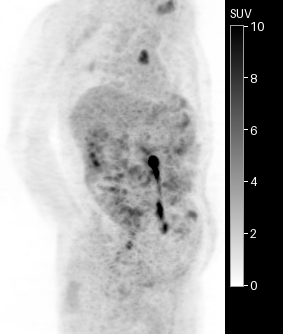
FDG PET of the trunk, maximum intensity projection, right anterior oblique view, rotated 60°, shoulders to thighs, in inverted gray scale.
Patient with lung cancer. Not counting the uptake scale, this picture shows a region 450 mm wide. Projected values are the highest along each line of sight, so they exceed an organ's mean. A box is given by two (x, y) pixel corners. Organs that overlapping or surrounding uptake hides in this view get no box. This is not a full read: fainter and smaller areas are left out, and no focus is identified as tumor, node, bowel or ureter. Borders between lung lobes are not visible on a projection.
The liver is at (68, 84)-(165, 169), projected value about SUV 3.4. Right kidney, (80, 120)-(115, 181), peak SUV 9.3 in this picture. Left kidney, (130, 135)-(167, 187), peak over SUV 10, where the scale ends.
There is a focus of increased uptake in the left lung field, in or next to the left lower lobe (peak SUV 8.8 in this picture), at (136, 48)-(149, 66). A focus of increased uptake lies in the lower neck, near the midline, at (156, 0)-(175, 15); peak SUV 6.4 in this picture. A focus of increased uptake lies in the lower chest or upper abdomen, left of the midline, at (175, 113)-(190, 133); peak SUV 6.4 in this picture. There is a focus of increased uptake in the chest, left of the midline (peak SUV 4.7 in this picture), at (179, 99)-(186, 108). A focus of increased uptake lies in the lower chest or upper abdomen, left of the midline, at (157, 105)-(167, 113); peak SUV 4.6 in this picture.
Further areas of uptake project over the abdomen or pelvis at (106, 183)-(151, 228), (114, 158)-(143, 181), (152, 197)-(171, 235), (109, 132)-(129, 152), (172, 137)-(191, 156) and (164, 167)-(186, 189); highest among them: peak over SUV 10, where the scale ends.